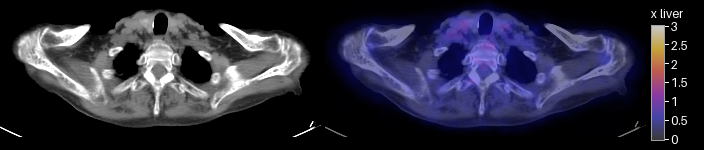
PET/CT with FDG, axial view; CT on the left, PET fused with CT on the right.
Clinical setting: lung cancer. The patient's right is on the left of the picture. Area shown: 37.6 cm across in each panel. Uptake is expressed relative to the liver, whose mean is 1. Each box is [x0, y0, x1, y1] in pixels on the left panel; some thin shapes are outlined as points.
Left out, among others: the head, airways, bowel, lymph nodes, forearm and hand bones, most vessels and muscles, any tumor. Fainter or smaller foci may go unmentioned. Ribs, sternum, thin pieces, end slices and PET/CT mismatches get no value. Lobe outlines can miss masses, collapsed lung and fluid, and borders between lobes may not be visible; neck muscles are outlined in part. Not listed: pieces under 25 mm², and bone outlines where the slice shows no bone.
Lower neck and top of the chest.
| Structure | Location | Uptake |
|---|---|---|
| left upper lobe | [181, 50, 208, 81] | - |
| right upper lobe | [115, 46, 135, 76] | - |
| left thyroid lobe | [168, 17, 176, 30] | - |
| right thyroid lobe | [142, 16, 153, 31] | - |
| left deep back muscles | [161, 87, 182, 108] | mean uptake 0.5 times the liver's |
| right deep back muscles | [132, 87, 152, 109] | mean uptake 0.4 times the liver's |
| left clavicle | [224, 26, 281, 50] | mean uptake 0.2 times the liver's |
| right clavicle | [41, 28, 85, 45] | - |
| left scapula | outline 283,41 288,46 289,57 294,60 287,72 254,80 243,90 214,105 220,94 228,88 231,78 227,72 229,68 235,67 244,79 253,78 282,61 | mean uptake 0.3 times the liver's |
| right scapula | outline 38,34 44,54 82,86 88,95 72,90 71,83 63,76 56,76 29,61 29,41 and [94, 72, 103, 91] | mean uptake 0.3 times the liver's |
| vertebrae (parts of three levels) | [146, 41, 172, 56] and [144, 58, 172, 86] and [165, 75, 172, 80] and [133, 81, 144, 90] and [171, 83, 183, 92] and [154, 92, 158, 113] | - |
| right ribs | [109, 47, 122, 55] and [138, 54, 146, 63] and [103, 70, 113, 78] and [113, 76, 138, 93] | - |
| left ribs | [198, 51, 210, 59] and [172, 54, 179, 64] and [211, 74, 217, 83] and [179, 78, 204, 96] | - |